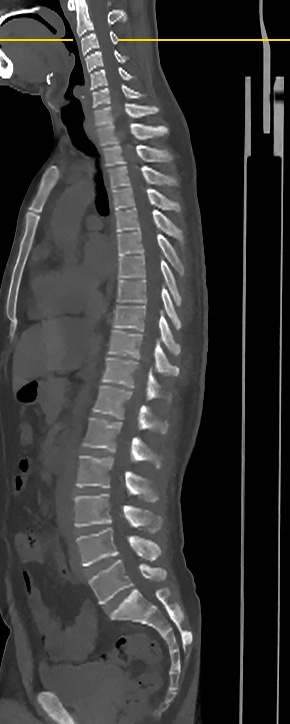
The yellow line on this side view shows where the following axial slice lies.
Level: C3.
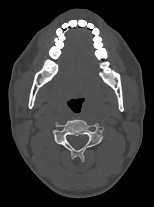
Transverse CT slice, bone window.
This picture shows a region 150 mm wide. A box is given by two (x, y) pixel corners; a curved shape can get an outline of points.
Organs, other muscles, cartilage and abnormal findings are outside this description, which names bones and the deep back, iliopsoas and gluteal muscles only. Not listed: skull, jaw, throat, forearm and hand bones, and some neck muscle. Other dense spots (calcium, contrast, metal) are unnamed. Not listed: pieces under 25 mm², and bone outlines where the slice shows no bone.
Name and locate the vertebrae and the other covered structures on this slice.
C3 vertebra: (50, 119)-(104, 163)